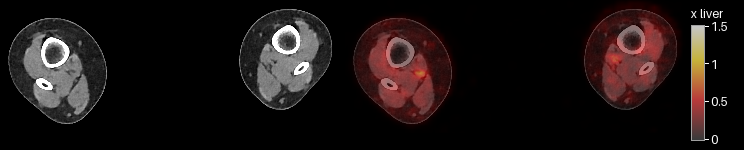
18F-FDG PET/CT, axial slice; CT on the left, PET fused with CT on the right.
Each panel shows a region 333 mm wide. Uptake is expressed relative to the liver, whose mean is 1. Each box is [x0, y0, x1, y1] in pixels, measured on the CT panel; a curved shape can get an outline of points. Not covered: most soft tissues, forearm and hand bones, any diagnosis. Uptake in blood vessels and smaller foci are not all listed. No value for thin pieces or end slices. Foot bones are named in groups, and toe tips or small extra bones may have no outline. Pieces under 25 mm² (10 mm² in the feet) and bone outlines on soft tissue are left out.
Lower legs.
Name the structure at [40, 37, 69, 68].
Right tibia, mean uptake 0.1 times the liver's.
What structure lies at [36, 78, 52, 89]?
Right fibula.
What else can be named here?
Left tibia: [272, 24, 301, 54]; mean uptake 0.1 times the liver's
Left fibula: [294, 61, 308, 74]